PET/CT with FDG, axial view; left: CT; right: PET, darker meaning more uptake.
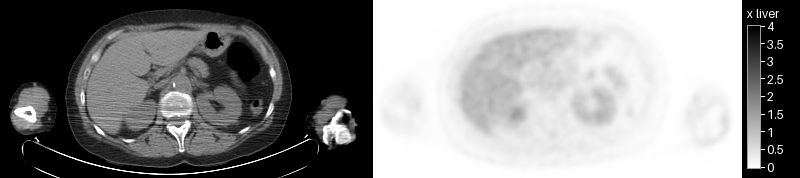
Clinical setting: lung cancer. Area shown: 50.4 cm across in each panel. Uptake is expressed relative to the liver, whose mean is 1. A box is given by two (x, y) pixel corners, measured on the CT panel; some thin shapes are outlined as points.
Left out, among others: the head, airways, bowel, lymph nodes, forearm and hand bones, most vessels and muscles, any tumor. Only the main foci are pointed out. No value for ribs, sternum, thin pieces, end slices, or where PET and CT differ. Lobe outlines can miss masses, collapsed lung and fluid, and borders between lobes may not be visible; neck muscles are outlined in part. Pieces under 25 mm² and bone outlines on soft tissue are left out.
Abdominal level.
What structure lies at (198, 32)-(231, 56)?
Stomach, mean uptake 0.4 times the liver's.
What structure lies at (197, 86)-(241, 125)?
Left kidney, mean uptake 0.9 times the liver's.
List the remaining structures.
Right kidney: (125, 101)-(155, 129); mean uptake 1.1 times the liver's
Left ribs: (271, 69)-(274, 77) and (267, 103)-(273, 115) and (238, 127)-(249, 134)
Right deep back muscles: (133, 134)-(176, 155); mean uptake 0.3 times the liver's
Vertebrae (parts of two levels): (163, 92)-(190, 100) and (164, 112)-(186, 116) and (169, 124)-(187, 151)
Left adrenal gland: (195, 80)-(203, 85)
Pancreas: (188, 58)-(209, 77); mean uptake 0.5 times the liver's
Inferior vena cava: (154, 80)-(165, 88)
Right ribs: (81, 91)-(84, 102) and (95, 126)-(102, 134) and (123, 139)-(133, 141)
Liver: (86, 29)-(209, 134); mean uptake on this slice 1.0 times the whole liver's mean
Aorta: (171, 74)-(190, 90); mean uptake 0.7 times the liver's
Right humerus: (15, 106)-(35, 121); mean uptake 0.1 times the liver's
Left humerus: (323, 111)-(344, 142)
Left deep back muscles: (186, 129)-(229, 154); mean uptake 0.3 times the liver's
Right psoas: (157, 114)-(160, 122)
Portal and splenic vein: (154, 70)-(163, 76)